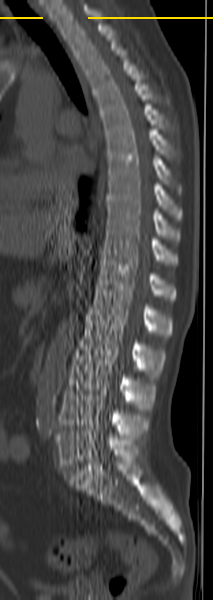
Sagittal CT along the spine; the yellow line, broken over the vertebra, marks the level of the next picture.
The line runs through the body of T1.
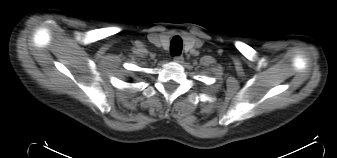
Transverse CT slice, soft-tissue window.
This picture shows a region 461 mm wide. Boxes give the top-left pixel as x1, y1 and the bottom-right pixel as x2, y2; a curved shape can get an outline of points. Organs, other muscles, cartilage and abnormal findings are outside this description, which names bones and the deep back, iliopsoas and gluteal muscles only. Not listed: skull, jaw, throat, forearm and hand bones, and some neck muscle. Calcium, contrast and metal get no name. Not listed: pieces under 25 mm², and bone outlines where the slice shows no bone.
On this slice:
Part of C7: x1=164 y1=62 x2=183 y2=70
T1 vertebra: x1=155 y1=70 x2=193 y2=103
Part of T2: x1=143 y1=87 x2=154 y2=96 and x1=189 y1=94 x2=197 y2=103
Left 1st rib: x1=192 y1=75 x2=215 y2=83
Left 2nd rib: x1=198 y1=94 x2=211 y2=100
Right 1st rib: outline 125,62 128,62 139,68 149,70 159,69 159,71 157,73 140,70 129,70 124,66 123,63
Right 2nd rib: x1=111 y1=77 x2=148 y2=90
Left clavicle: x1=237 y1=43 x2=255 y2=59
Right clavicle: x1=72 y1=28 x2=118 y2=44
Right humerus: x1=34 y1=27 x2=42 y2=47
Left scapula: outline 296,49 303,51 306,56 308,61 306,74 282,91 267,98 251,115 229,122 223,120 237,100 238,94 247,86 257,86 263,80 263,71 258,66 262,57 277,57
Right scapula: outline 45,21 52,21 62,28 70,37 71,47 75,54 84,63 93,64 99,74 100,88 106,95 108,104 106,109 102,110 83,100 76,93 70,80 49,60 41,47 43,31 40,26
Left deep back muscles: x1=171 y1=97 x2=193 y2=119
Right deep back muscles: x1=141 y1=94 x2=162 y2=115